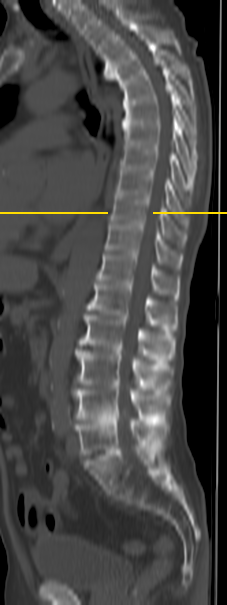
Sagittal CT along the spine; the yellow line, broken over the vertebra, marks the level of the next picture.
The slice is at T10.
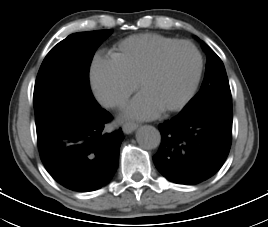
Axial CT, soft-tissue window.
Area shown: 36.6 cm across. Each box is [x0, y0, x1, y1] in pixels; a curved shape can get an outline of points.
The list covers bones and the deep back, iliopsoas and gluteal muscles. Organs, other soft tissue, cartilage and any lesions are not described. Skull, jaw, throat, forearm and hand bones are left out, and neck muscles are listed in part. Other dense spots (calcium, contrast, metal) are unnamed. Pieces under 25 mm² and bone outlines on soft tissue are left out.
| Structure | Location |
|---|---|
| part of T9 | [135, 189, 141, 199] |
| T10 | [113, 147, 162, 194] |
| left rib 6 | [208, 40, 227, 65] |
| left rib 7 | [229, 79, 235, 97] |
| left rib 8 | [232, 118, 237, 136] |
| left rib 9 | [212, 157, 231, 182] |
| left rib 10 | outline 160,177 171,184 190,186 195,189 184,191 173,188 164,188 159,180 |
| right rib 6 | [42, 34, 60, 55] |
| right rib 7 | [28, 79, 33, 103] |
| right rib 8 | [31, 122, 36, 144] |
| right rib 9 | [39, 166, 59, 190] |
| right rib 10 | [78, 189, 104, 198] and [109, 182, 116, 190] |
| sternum | [122, 24, 135, 28] |
| left paraspinal muscles | [142, 189, 182, 206] |
| right paraspinal muscles | [95, 191, 134, 207] |